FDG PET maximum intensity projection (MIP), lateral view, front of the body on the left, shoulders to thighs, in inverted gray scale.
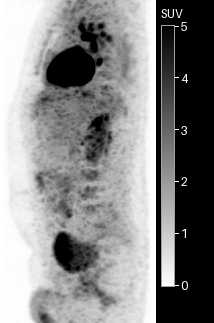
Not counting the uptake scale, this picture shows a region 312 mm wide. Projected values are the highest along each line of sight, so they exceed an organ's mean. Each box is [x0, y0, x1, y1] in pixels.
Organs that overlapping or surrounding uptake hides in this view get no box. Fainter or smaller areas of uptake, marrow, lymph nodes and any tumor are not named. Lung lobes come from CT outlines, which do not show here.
From top to bottom:
Heart: [39, 41, 100, 95]; peak above SUV 5, the top of the scale
Kidney region: [74, 108, 115, 169]; peak above SUV 5, the top of the scale
Increased uptake at the level of the chest covers [74, 16, 99, 55] (peak above SUV 5, the top of the scale). A focus of increased uptake lies at the level of the chest, at [95, 54, 111, 68]; peak above SUV 5, the top of the scale. Focal uptake at the level of the chest, at [90, 21, 114, 48]: peak above SUV 5, the top of the scale. Focal uptake at the level of the chest, at [76, 0, 84, 4]: peak SUV 3.3 in this picture.
There is also increased uptake at [52, 231, 89, 272] on this projection (peak above SUV 5, the top of the scale).